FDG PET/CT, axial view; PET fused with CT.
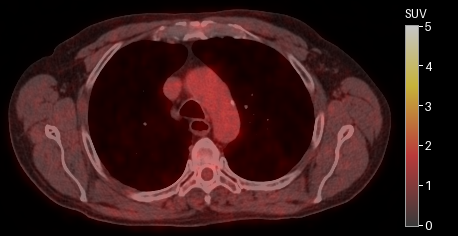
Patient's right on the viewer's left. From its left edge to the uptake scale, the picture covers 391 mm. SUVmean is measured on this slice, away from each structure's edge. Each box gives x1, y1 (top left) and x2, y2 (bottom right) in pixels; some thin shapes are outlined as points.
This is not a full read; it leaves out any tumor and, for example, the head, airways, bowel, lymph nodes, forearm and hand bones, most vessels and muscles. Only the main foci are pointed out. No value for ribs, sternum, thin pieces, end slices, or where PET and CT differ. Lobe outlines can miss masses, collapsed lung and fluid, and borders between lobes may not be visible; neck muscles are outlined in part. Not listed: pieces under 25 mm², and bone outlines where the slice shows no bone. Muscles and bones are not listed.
Chest.
Left lower lobe, x1=225 y1=147 x2=290 y2=180, SUVmean about 0.5. Left upper lobe x1=194 y1=38 x2=313 y2=166: SUVmean about 0.4. The right upper lobe is at x1=89 y1=41 x2=190 y2=190, SUVmean about 0.4. The aorta is at x1=185 y1=66 x2=239 y2=142, SUVmean about 1.6.